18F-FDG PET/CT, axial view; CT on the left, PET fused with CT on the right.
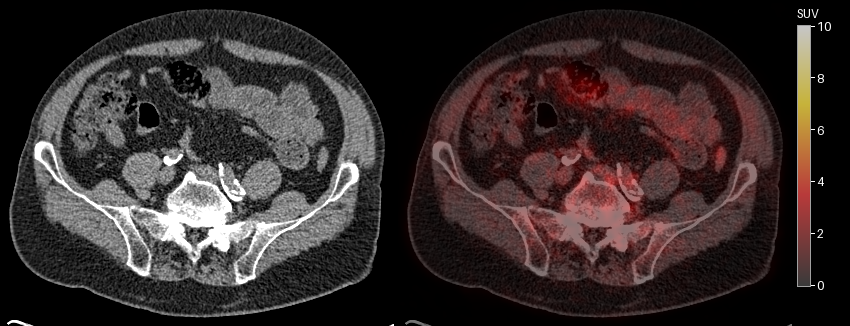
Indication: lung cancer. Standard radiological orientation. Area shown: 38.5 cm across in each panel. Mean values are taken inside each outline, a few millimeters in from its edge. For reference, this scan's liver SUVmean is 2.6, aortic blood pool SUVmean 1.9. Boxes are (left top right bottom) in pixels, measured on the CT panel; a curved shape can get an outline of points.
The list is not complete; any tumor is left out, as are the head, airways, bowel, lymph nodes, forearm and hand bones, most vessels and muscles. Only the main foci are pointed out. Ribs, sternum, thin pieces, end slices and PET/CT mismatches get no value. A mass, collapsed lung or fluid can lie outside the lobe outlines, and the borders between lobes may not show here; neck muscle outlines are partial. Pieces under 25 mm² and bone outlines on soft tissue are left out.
Pelvis.
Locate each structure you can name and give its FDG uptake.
Structures:
- Left iliac artery: (218 164 245 199); mean SUV 2.1, below the liver
- Right iliac artery: (165 148 182 164)
- Left iliac vein: (198 165 219 183)
- Right iliac vein: (157 167 174 184)
- Left paraspinal muscles: (197 254 230 284); mean SUV 0.8
- Right paraspinal muscles: (154 247 185 280); mean SUV 0.6
- Left gluteus medius: outline 351,188 354,191 353,212 341,232 277,266 268,269 261,266 263,257 275,242 319,216; mean SUV 0.7
- Right gluteus medius: outline 35,165 45,171 54,187 113,225 122,236 122,252 109,252 49,218 41,207; mean SUV 0.7
- Left iliacus muscle: outline 334,171 333,186 321,201 284,218 263,216 289,191 302,194 309,200 316,199 325,190; mean SUV 0.7
- Left psoas muscle: (245 162 280 196); mean SUV 0.8
- Right psoas muscle: (124 153 159 190); mean SUV 0.9
- Right iliacus muscle: (88 182 130 203); mean SUV 0.7
- Left iliac bone: outline 346,160 356,165 356,181 339,198 275,236 257,259 254,278 238,284 235,281 235,261 249,249 258,225 261,222 287,222 313,210 334,189 340,165; mean SUV 1.1
- Right iliac bone: outline 40,140 53,145 57,166 69,184 100,204 128,208 131,223 151,254 147,275 140,275 129,266 128,245 114,220 58,183 35,158 35,145; mean SUV 1.0
- Sacrum: outline 132,205 158,213 173,210 194,216 225,216 228,225 246,220 257,220 259,224 237,243 229,239 227,247 211,243 201,247 194,261 174,239 151,235 146,225 129,213; mean SUV 1.2
- Vertebra: (166 173 230 215); mean SUV 1.8